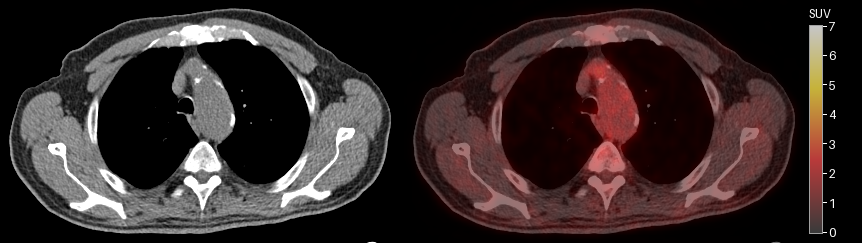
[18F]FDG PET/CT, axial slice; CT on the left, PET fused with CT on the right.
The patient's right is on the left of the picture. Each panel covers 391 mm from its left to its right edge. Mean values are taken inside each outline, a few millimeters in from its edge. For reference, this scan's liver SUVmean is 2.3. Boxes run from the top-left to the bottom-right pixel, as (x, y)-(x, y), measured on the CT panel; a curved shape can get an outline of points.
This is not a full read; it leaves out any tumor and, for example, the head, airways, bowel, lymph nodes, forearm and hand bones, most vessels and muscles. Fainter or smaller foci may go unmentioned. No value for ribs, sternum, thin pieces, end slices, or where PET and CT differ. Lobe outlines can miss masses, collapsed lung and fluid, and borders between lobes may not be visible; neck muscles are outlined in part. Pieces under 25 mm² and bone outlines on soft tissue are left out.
Thoracic level.
Left upper lobe (198, 40)-(308, 182): SUVmean about 0.4, well below the liver. Right upper lobe, (98, 48)-(197, 187), SUVmean about 0.4, well below the liver. Aorta (195, 69)-(231, 138): SUVmean about 1.8, below the liver. Left deep back muscles, (209, 189)-(240, 213), SUVmean about 0.7. Right deep back muscles, (165, 191)-(197, 215), SUVmean about 0.9. Left scapula at outline (340, 128) (352, 128) (354, 132) (338, 145) (335, 160) (313, 184) (317, 191) (328, 194) (322, 198) (298, 195) (282, 205) (285, 193) (306, 186) (333, 159). Right scapula, outline (53, 143) (65, 146) (69, 172) (91, 191) (119, 203) (124, 217) (102, 204) (82, 210) (71, 206) (71, 203) (82, 202) (87, 194) (67, 173) (63, 159) (49, 150), SUVmean about 0.9. Sternum: (177, 25)-(219, 44). Vertebrae (parts of two levels) (185, 142)-(218, 171) and outline (218, 177) (220, 182) (212, 188) (201, 207) (198, 194) (185, 184) (184, 180) (203, 185) and (185, 177)-(195, 181): SUVmean about 1.8. The right ribs are at (88, 100)-(97, 142) and (101, 169)-(124, 193). The left ribs are at (251, 40)-(258, 44) and (299, 79)-(314, 113) and outline (304, 157) (305, 161) (294, 179) (286, 187) (277, 191) (270, 191) (276, 187) (276, 182).